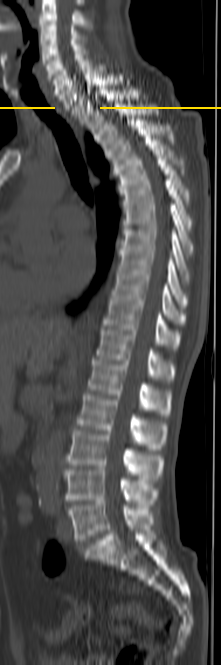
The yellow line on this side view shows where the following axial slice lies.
The line crosses the T1 vertebral body.
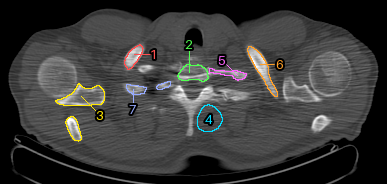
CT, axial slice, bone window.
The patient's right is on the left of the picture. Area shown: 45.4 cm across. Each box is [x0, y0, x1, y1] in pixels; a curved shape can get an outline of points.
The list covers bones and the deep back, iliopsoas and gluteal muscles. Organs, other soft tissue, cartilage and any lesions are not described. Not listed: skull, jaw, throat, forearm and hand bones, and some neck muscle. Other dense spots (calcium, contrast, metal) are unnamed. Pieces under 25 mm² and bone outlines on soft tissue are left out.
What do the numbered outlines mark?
1: right clavicle
2: T1 vertebra
3: right scapula
4: left deep back muscles
5: left 1st rib
6: left clavicle
7: right 2nd rib
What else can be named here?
Part of C7: [188, 57, 196, 60]
Part of T2: outline 177,85 181,86 191,101 207,86 225,100 222,103 213,100 201,102 193,110 190,135 186,134 189,126 188,110 181,101 169,97
Left 2nd rib: [217, 88, 249, 100]
Right 1st rib: [138, 65, 156, 72] and [163, 63, 178, 69]
Left humerus: [308, 51, 351, 99]
Right humerus: [37, 56, 78, 99]
Left scapula: [282, 77, 322, 102] and [311, 114, 332, 132]
Right deep back muscles: [159, 105, 185, 133]